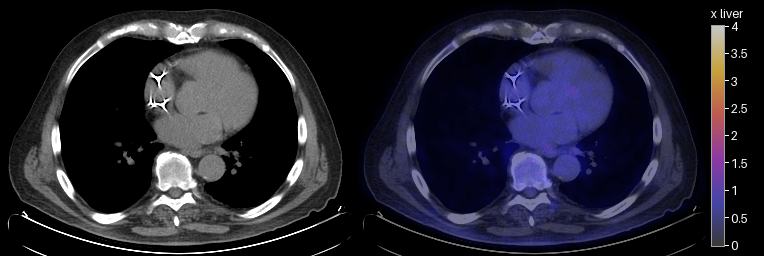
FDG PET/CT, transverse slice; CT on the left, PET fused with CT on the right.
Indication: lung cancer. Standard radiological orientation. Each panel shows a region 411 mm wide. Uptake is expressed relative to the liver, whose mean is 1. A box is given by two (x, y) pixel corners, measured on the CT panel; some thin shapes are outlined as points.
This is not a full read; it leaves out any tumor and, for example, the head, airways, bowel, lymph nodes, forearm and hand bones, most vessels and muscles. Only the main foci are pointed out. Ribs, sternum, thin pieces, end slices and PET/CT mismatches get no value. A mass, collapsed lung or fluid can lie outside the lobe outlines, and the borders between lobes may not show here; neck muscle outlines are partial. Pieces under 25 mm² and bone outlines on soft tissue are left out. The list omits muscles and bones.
Chest.
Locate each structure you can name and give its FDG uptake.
Left lower lobe (204, 110)-(296, 206): mean uptake 0.2 times the liver's. Right lower lobe (61, 123)-(161, 211): mean uptake 0.2 times the liver's. Right middle lobe, (60, 38)-(178, 138), mean uptake 0.1 times the liver's. Left upper lobe outline (233, 39) (252, 44) (275, 62) (291, 88) (294, 109) (272, 114) (247, 128) (260, 106) (261, 85) (245, 57) (222, 43): mean uptake 0.1 times the liver's. Myocardium, (209, 72)-(258, 128), mean uptake 0.6 times the liver's. Left atrium, (155, 110)-(220, 146), mean uptake 0.7 times the liver's. Right atrium, (143, 65)-(175, 110), mean uptake 0.7 times the liver's. Left ventricle at (204, 87)-(245, 119). The right ventricle is at (176, 51)-(239, 85), mean uptake 0.6 times the liver's. Aorta (198, 155)-(225, 182) and (176, 82)-(201, 110): mean uptake 0.7 times the liver's.